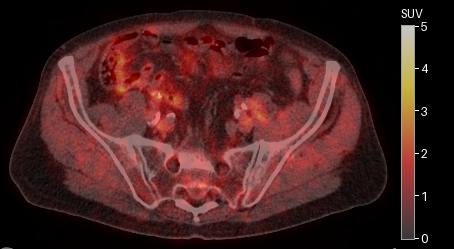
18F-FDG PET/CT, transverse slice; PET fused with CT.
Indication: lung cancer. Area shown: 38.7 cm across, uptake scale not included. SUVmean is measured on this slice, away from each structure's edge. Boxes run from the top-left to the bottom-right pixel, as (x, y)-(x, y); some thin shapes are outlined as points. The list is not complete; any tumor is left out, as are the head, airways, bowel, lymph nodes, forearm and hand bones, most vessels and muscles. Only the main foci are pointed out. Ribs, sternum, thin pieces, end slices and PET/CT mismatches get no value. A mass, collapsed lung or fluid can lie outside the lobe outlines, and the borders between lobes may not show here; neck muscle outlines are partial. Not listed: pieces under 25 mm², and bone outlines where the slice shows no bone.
Pelvic level.
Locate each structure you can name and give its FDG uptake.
[{"structure": "left iliac artery", "location": "(241, 99)-(249, 108)"}, {"structure": "right iliac artery", "location": "(146, 109)-(159, 125) and (153, 93)-(160, 98)"}, {"structure": "left iliac vein", "location": "(237, 116)-(252, 133)"}, {"structure": "right iliac vein", "location": "(157, 120)-(169, 130)"}, {"structure": "left deep back muscles", "location": "(207, 209)-(229, 221)"}, {"structure": "right deep back muscles", "location": "(160, 203)-(189, 222)", "uptake": "SUVmean about 0.8"}, {"structure": "left gluteus maximus", "location": "outline (329, 174) (339, 179) (339, 184) (331, 192) (263, 218) (250, 218) (249, 213) (270, 197) (302, 188)", "uptake": "SUVmean about 0.6"}, {"structure": "right gluteus maximus", "location": "outline (66, 171) (74, 171) (93, 183) (114, 189) (136, 203) (142, 213) (129, 215) (99, 199) (75, 192) (64, 184)", "uptake": "SUVmean about 0.6"}, {"structure": "left gluteus medius", "location": "outline (344, 94) (351, 94) (359, 109) (354, 141) (328, 167) (279, 190) (272, 190) (281, 171) (337, 124)", "uptake": "SUVmean about 1.1"}, {"structure": "right gluteus medius", "location": "(41, 99)-(120, 185)", "uptake": "SUVmean about 1.0"}, {"structure": "left gluteus minimus", "location": "outline (335, 100) (337, 102) (337, 113) (334, 121) (329, 127) (303, 145) (326, 119)"}, {"structure": "right gluteus minimus", "location": "outline (60, 77) (65, 89) (66, 101) (77, 125) (64, 116) (61, 108) (56, 92) (56, 82)"}, {"structure": "left iliopsoas", "location": "(249, 74)-(323, 139)", "uptake": "SUVmean about 1.3"}, {"structure": "right iliopsoas", "location": "(81, 86)-(146, 135)", "uptake": "SUVmean about 0.8"}, {"structure": "left ilium", "location": "outline (329, 60) (336, 62) (339, 70) (322, 122) (283, 160) (262, 196) (254, 204) (244, 205) (247, 176) (257, 162) (261, 140) (277, 142) (285, 139) (312, 115)", "uptake": "SUVmean about 0.9"}, {"structure": "right ilium", "location": "outline (66, 56) (71, 56) (74, 62) (83, 107) (89, 118) (113, 136) (136, 136) (131, 144) (142, 162) (143, 178) (151, 193) (148, 199) (154, 203) (152, 207) (146, 207) (133, 196) (129, 183) (109, 151) (73, 113) (66, 80) (58, 64)", "uptake": "SUVmean about 0.9"}, {"structure": "sacrum", "location": "(132, 136)-(257, 221)", "uptake": "SUVmean about 0.9"}]